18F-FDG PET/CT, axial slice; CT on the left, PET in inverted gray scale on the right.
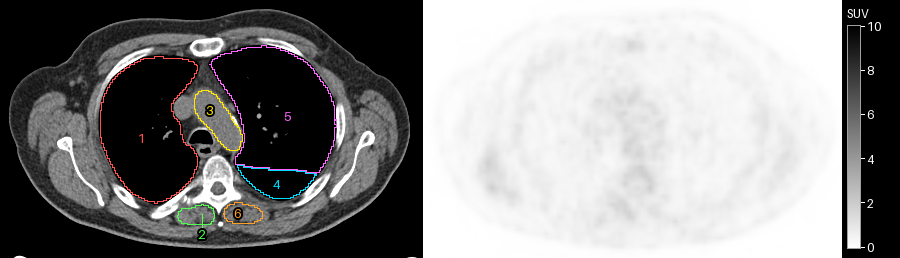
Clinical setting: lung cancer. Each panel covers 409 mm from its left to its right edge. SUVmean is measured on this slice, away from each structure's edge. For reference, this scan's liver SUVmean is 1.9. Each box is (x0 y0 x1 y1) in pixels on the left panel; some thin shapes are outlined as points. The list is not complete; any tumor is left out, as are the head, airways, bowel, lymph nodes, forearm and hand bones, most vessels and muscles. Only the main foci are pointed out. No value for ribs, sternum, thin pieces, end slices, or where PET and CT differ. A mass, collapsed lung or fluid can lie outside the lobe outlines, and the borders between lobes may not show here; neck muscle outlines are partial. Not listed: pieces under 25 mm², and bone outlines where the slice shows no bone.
Chest.
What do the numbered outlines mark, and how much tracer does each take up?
1: right upper lobe, SUVmean about 0.5, well below the liver
2: right deep back muscles, SUVmean about 1.2
3: aorta, SUVmean about 1.1, below the liver
4: left lower lobe, SUVmean about 0.4, well below the liver
5: left upper lobe, SUVmean about 0.4, well below the liver
6: left deep back muscles, SUVmean about 0.8
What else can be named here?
Left scapula: outline 366,131 373,134 373,141 359,150 351,174 332,196 333,188 351,169 358,143
Right scapula: outline 64,137 71,139 75,164 82,177 99,192 103,204 98,201 94,190 78,175 70,154 58,146 58,141
Sternum: (191 38 222 56)
Vertebra: (187 156 243 210); SUVmean about 1.4
Right ribs: outline 147,48 145,55 124,66 109,79 101,95 104,81 118,62 130,54 and outline 198,178 199,181 185,193 186,198 171,212 162,217 152,215 and (114 185 139 207)
Left ribs: (265 39 303 57) and (337 105 343 147) and outline 328,174 327,180 313,197 297,206 292,206 300,201 306,190 314,182